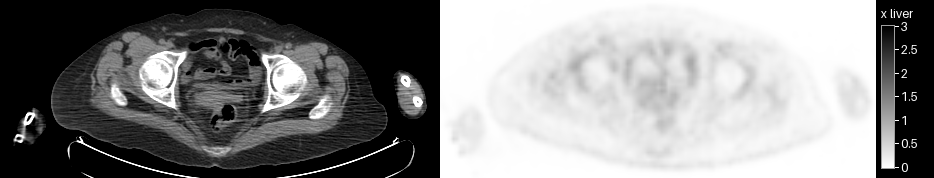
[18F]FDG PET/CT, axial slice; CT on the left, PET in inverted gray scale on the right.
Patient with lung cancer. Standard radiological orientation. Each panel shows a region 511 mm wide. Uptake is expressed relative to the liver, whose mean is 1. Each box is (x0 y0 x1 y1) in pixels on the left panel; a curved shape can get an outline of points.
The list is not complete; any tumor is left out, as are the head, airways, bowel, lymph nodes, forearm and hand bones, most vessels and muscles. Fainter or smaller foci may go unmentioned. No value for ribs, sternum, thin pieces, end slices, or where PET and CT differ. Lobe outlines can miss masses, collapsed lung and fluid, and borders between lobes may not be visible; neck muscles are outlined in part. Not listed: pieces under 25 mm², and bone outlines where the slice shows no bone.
Pelvis.
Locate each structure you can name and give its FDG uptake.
Left external iliac or femoral artery at (285 42 291 48). Right external iliac or femoral artery: (159 39 164 44). Left external iliac or femoral vein at (274 46 282 53). Right external iliac or femoral vein at (165 41 173 49). The left gluteus maximus is at (235 119 333 150), mean uptake 0.2 times the liver's. Right gluteus maximus, outline 98,96 105,97 117,107 160,116 178,123 197,139 199,149 194,149 157,128 105,112 95,102, mean uptake 0.3 times the liver's. The right gluteus medius is at (95 60 114 95), mean uptake 0.4 times the liver's. Right gluteus minimus: (115 70 125 87). Left iliopsoas, (285 45 318 62), mean uptake 0.3 times the liver's. Right iliopsoas, (130 36 161 53), mean uptake 0.3 times the liver's. The left hip bone around the acetabulum is at (262 55 297 111), mean uptake 0.3 times the liver's. Right hip bone around the acetabulum, (145 51 184 108), mean uptake 0.5 times the liver's. The coccyx or lowest sacrum is at (205 148 228 154). Left femur, (273 62 307 97) and (311 97 330 118), mean uptake 0.1 times the liver's. Right femur, (138 57 171 91) and (111 86 124 104), mean uptake 0.3 times the liver's.